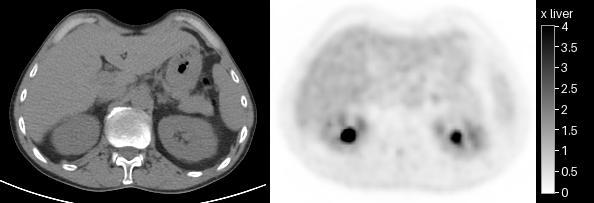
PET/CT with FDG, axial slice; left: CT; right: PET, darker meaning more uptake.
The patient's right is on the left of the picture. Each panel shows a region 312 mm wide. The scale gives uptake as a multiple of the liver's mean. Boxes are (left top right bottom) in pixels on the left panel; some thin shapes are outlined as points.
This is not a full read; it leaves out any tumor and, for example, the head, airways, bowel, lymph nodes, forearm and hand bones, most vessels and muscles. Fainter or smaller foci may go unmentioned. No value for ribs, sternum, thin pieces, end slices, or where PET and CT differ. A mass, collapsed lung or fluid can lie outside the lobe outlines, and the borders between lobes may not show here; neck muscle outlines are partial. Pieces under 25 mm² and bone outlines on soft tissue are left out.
Abdomen.
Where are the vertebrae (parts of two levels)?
At (110 130 149 148) and (113 153 116 159) and (116 158 140 183).
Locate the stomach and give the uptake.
At (166 49 201 92); mean uptake 0.8 times the liver's.
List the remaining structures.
Aorta: (130 88 151 108); mean uptake 0.9 times the liver's
Right ribs: (30 64 36 76) and (20 90 25 100) and (19 118 24 133) and (33 148 45 161) and (63 165 75 169)
Right kidney: (53 114 98 153); mean uptake 2.5 times the liver's
Inferior vena cava: (98 83 124 100); mean uptake 0.8 times the liver's
Left deep back muscles: (134 163 187 187); mean uptake 0.3 times the liver's
Left adrenal gland: (158 96 166 103)
Left ribs: (231 71 238 82) and (241 96 246 106) and (240 127 246 141) and (218 159 229 169) and (188 172 201 176)
Spleen: (213 65 241 130); mean uptake 0.6 times the liver's
Right deep back muscles: (73 161 122 184); mean uptake 0.4 times the liver's
Right psoas: (101 140 105 146)
Right adrenal gland: (96 100 105 104)
Portal and splenic vein: (101 72 110 77)
Left kidney: (158 115 216 160); mean uptake 1.4 times the liver's
Liver: (24 24 197 142); here 1.0 times the whole liver's mean
Pancreas: (172 91 212 114); mean uptake 0.7 times the liver's
On PET there is increased uptake at (179 130 192 146), in or next to the left kidney (peak above 4 times the liver's mean, the top of the scale). Increased uptake in or close to the right kidney lies at (68 126 87 143); peak above 4 times the liver's mean, the top of the scale.